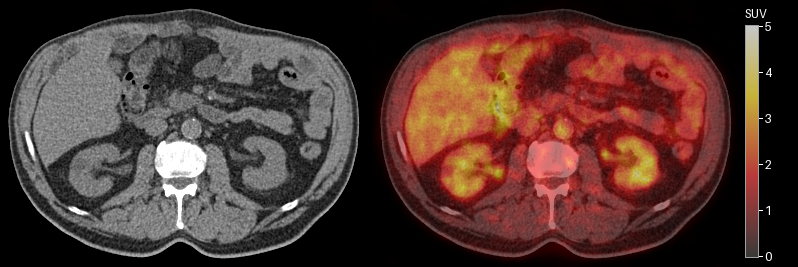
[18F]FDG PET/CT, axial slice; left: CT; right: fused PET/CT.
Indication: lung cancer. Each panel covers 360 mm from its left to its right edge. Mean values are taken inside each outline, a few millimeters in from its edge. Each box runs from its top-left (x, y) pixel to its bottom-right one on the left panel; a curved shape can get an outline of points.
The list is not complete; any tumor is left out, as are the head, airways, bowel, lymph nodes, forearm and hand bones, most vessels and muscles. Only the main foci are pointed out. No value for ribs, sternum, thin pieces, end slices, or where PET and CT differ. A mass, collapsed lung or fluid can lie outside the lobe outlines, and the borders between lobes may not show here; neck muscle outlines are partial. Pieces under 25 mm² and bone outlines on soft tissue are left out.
Abdomen.
| Structure | Location | Uptake |
|---|---|---|
| gallbladder | (110, 61) to (119, 68) | - |
| left kidney | (243, 137) to (286, 188) | mean SUV 3.1, similar to the liver |
| right kidney | (69, 144) to (119, 196) | mean SUV 2.8, similar to the liver |
| liver | (33, 37) to (122, 165) | mean SUV 2.7 |
| pancreas | (167, 92) to (195, 110) | mean SUV 1.8, below the liver |
| aorta | (181, 118) to (200, 137) | mean SUV 2.7, similar to the liver |
| IVC | (146, 118) to (166, 134) | - |
| left paraspinal muscles | (186, 197) to (251, 239) | mean SUV 0.9 |
| right paraspinal muscles | (106, 197) to (175, 236) | mean SUV 0.9 |
| left psoas muscle | (207, 146) to (228, 186) | mean SUV 1.2 |
| right psoas muscle | (135, 147) to (152, 186) | mean SUV 1.4 |
| vertebra | (155, 141) to (205, 177) and outline (190, 184) (194, 184) (195, 190) (194, 194) (184, 193) (182, 195) (180, 201) (182, 228) (180, 228) (176, 225) (178, 200) (174, 193) (166, 194) (164, 186) (172, 186) (178, 191) (182, 191) | mean SUV 1.6 |
| right ribs | (26, 132) to (32, 156) and (69, 206) to (86, 213) | - |
| left rib | (283, 200) to (297, 210) | - |
Further areas of uptake in the abdomen or pelvis: (124, 102) to (127, 111); SUV up to 4.4 here.